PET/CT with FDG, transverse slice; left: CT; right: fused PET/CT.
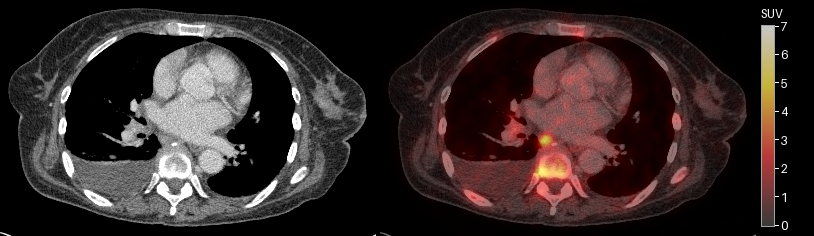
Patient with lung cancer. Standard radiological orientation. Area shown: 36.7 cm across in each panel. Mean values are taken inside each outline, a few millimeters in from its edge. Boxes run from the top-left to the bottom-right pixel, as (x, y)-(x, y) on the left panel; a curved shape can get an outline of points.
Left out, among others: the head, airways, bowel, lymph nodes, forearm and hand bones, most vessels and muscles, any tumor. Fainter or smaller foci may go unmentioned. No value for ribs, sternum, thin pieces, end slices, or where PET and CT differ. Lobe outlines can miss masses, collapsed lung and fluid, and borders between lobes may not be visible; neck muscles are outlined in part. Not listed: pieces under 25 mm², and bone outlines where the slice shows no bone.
Chest.
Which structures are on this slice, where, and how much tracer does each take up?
Left lower lobe (208, 141)-(287, 199): SUVmean about 0.6. Right lower lobe (65, 111)-(159, 158): SUVmean about 0.5. Right middle lobe, (66, 43)-(174, 123) and (189, 37)-(199, 42), SUVmean about 0.4. Left upper lobe, (211, 37)-(293, 154), SUVmean about 0.4. Right upper lobe: (97, 34)-(193, 57). Myocardium at (217, 78)-(250, 108). Left atrium, (162, 98)-(227, 139), SUVmean about 1.1. The right atrium is at (152, 55)-(179, 94), SUVmean about 1.0. Right ventricle, (195, 49)-(239, 80), SUVmean about 0.9. The aorta is at (180, 68)-(210, 97) and (198, 149)-(224, 173), SUVmean about 1.2. The left deep back muscles are at (178, 198)-(222, 216), SUVmean about 0.6. The right deep back muscles are at (129, 197)-(168, 214), SUVmean about 0.7. The left scapula is at (291, 168)-(305, 182). Sternum at (175, 23)-(204, 35). The vertebrae (parts of three levels) are at (158, 153)-(191, 179) and (156, 183)-(166, 190) and (181, 185)-(191, 191) and (156, 189)-(191, 205) and (170, 208)-(175, 215). The right ribs are at (89, 37)-(116, 59) and (61, 86)-(70, 102) and (58, 117)-(65, 133) and (63, 152)-(73, 176) and (146, 173)-(158, 192) and (85, 191)-(110, 205). Left ribs: (271, 52)-(287, 70) and (292, 88)-(299, 102) and (292, 114)-(301, 128) and (288, 143)-(296, 160) and (191, 175)-(207, 197) and (246, 180)-(276, 207).
Focal uptake in the chest, near the midline, next to the right lower lobe, at (161, 136)-(168, 142): peak SUV 5.3 in this picture.